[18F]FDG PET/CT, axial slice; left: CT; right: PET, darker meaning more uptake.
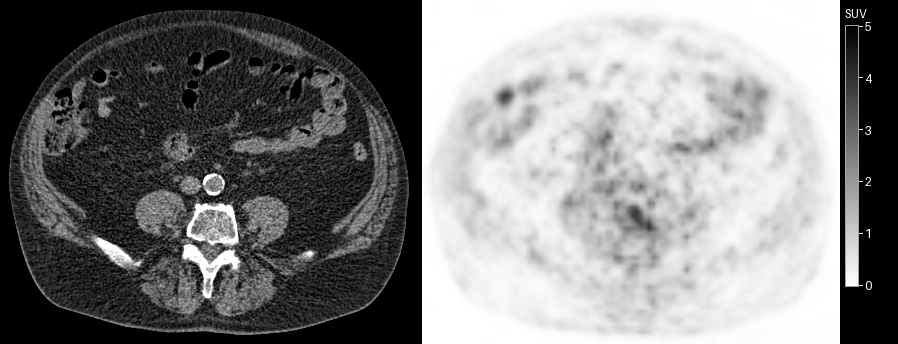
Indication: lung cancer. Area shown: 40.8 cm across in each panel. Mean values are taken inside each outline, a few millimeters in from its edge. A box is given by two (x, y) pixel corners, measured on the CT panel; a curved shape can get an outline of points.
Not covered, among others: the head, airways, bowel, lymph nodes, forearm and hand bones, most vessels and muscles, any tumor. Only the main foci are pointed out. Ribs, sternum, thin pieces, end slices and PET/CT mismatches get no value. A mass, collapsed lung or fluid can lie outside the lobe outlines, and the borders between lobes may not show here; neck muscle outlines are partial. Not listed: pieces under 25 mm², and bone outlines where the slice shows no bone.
Level of the iliac crests.
Anatomy and uptake:
- Aorta: (203, 175)-(223, 194); SUVmean 2.0
- Inferior vena cava: (181, 176)-(200, 194); SUVmean 2.2
- Left deep back muscles: (217, 265)-(274, 314); SUVmean 0.9
- Right deep back muscles: (143, 261)-(199, 311); SUVmean 0.7
- Left psoas: (246, 196)-(285, 241); SUVmean 1.2
- Right psoas: (138, 191)-(182, 232); SUVmean 1.3
- Left ilium: (297, 250)-(314, 260)
- Right ilium: outline (94, 235) (119, 247) (135, 262) (139, 262) (139, 266) (121, 266) (110, 260) (92, 241)
- Vertebrae (parts of two levels): (187, 204)-(237, 243) and (183, 245)-(193, 257) and outline (194, 247) (207, 264) (226, 252) (231, 252) (230, 257) (236, 264) (236, 267) (232, 266) (231, 261) (220, 265) (211, 281) (210, 297) (203, 294) (203, 272) (196, 261) (186, 257) and (232, 256)-(239, 264); SUVmean 2.3